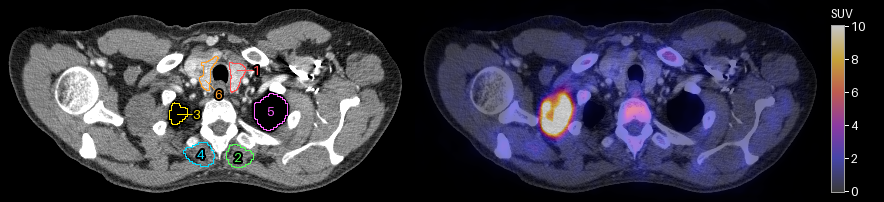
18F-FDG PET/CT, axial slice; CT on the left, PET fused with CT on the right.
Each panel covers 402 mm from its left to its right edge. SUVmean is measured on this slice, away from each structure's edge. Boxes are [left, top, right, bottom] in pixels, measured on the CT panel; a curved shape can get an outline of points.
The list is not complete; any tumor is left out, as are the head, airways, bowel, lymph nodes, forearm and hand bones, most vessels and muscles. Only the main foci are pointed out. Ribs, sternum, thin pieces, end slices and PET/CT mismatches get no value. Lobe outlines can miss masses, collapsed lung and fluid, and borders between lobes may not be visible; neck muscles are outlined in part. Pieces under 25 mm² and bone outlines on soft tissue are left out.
Lower neck and top of the chest.
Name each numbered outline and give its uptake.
1: left thyroid lobe, SUVmean 1.6
2: left deep back muscles, SUVmean 1.1
3: right upper lobe
4: right deep back muscles, SUVmean 1.0
5: left upper lobe, SUVmean 0.5
6: right thyroid lobe
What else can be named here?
Left clavicle: [243, 48, 267, 66]; SUVmean 2.9
Right clavicle: [156, 54, 181, 72]; SUVmean 2.2
Right humerus: [54, 67, 98, 115]; SUVmean 0.6
Left scapula: outline 354,97 358,98 358,103 346,111 333,143 333,150 342,157 341,160 333,163 327,149 318,144 294,153 308,143 327,138 338,125 341,101
Right scapula: [81, 100, 122, 125] and [79, 133, 95, 157]; SUVmean 1.8
Vertebrae (parts of two levels): [203, 99, 234, 124] and [228, 125, 236, 132] and [201, 127, 211, 132] and outline 201,130 215,136 224,136 232,131 236,131 236,133 228,140 227,146 218,158 217,151 211,142 201,135 and [238, 133, 254, 147] and [188, 137, 196, 146]
Right ribs: [163, 91, 174, 104] and [154, 122, 165, 133]
Left ribs: [269, 85, 284, 93] and [288, 113, 297, 127] and [237, 119, 274, 143]
An area of increased uptake lies in the chest, right of the midline, covering [122, 82, 161, 141]; peak above SUV 10, the top of the scale. Focal uptake in the spine, at [210, 103, 232, 118]: peak SUV 5.3 in this picture. A focus of increased uptake lies in the lower neck or upper chest, near the midline, next to the spine, at [209, 119, 232, 124]; peak SUV 3.3 in this picture. There is a focus of increased uptake in the lower neck or upper chest, near the midline, next to the spine (peak SUV 3.2 in this picture), at [215, 91, 230, 101]. At the edge of a vertebra, degenerative change or muscle can take up FDG; infection, inflammation or a tumor can look the same.